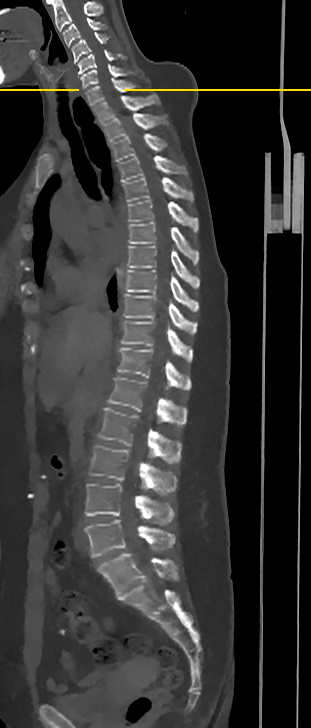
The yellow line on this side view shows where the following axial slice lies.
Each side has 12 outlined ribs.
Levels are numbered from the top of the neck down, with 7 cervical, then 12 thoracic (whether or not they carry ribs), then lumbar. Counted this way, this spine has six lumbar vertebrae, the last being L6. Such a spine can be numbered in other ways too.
The line runs through the body of C7.
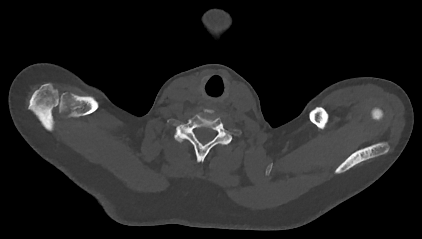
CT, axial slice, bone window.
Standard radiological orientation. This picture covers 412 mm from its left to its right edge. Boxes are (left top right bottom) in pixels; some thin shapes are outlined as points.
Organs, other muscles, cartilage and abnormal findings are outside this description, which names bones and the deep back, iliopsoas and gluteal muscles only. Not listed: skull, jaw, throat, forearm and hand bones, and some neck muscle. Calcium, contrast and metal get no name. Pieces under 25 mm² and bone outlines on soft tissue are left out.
[{"structure": "C7", "location": "(171 114 240 153)"}, {"structure": "left clavicle", "location": "(307 106 328 127)"}, {"structure": "right clavicle", "location": "(59 92 102 114)"}, {"structure": "left humerus", "location": "(361 100 388 133)"}, {"structure": "left scapula", "location": "outline 375,146 383,146 382,153 361,160 337,176 332,176 332,172 350,154"}, {"structure": "right scapula", "location": "(26 83 62 142)"}, {"structure": "left paraspinal muscles", "location": "(207 149 236 179)"}, {"structure": "right paraspinal muscles", "location": "(165 143 192 172)"}]